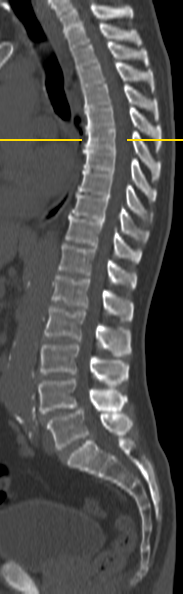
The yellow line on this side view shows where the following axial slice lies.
The slice is at T7.
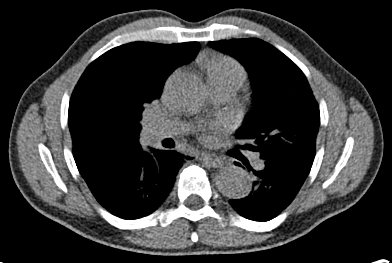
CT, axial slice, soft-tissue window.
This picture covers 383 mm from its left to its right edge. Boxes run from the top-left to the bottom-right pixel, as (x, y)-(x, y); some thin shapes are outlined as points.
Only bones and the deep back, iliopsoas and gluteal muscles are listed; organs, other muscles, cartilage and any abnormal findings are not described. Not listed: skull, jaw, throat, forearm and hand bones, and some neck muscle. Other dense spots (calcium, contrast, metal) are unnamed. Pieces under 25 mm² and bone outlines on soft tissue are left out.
Part of T6 at (191, 233)-(196, 241). T7 vertebra: outline (188, 166) (203, 169) (210, 195) (207, 202) (198, 193) (190, 193) (181, 204) (190, 211) (198, 211) (207, 205) (224, 217) (223, 225) (209, 215) (198, 219) (177, 216) (169, 224) (161, 224) (161, 216) (167, 209) (181, 205) (177, 191) (181, 174). Left 4th rib: (279, 48)-(309, 76). Left 5th rib at (321, 102)-(327, 125). Left 6th rib at (310, 149)-(323, 181). The left 7th rib is at (230, 214)-(284, 230) and (214, 195)-(219, 202). Right 4th rib: (90, 41)-(114, 61). Right 5th rib at (60, 94)-(67, 128). The right 6th rib is at (65, 149)-(78, 179). The right 7th rib is at (102, 211)-(161, 228). Sternum: (175, 25)-(215, 41). The left scapula is at outline (349, 138) (353, 140) (353, 143) (345, 164) (333, 180) (324, 187) (324, 183) (333, 174). Right scapula at outline (40, 144) (49, 151) (65, 190) (57, 185) (46, 168) (40, 156). The left deep back muscles are at (199, 220)-(238, 242). Right deep back muscles at (150, 220)-(189, 242).